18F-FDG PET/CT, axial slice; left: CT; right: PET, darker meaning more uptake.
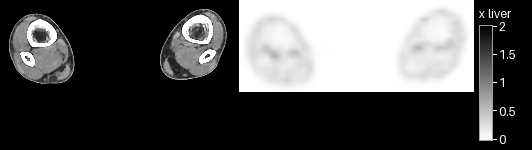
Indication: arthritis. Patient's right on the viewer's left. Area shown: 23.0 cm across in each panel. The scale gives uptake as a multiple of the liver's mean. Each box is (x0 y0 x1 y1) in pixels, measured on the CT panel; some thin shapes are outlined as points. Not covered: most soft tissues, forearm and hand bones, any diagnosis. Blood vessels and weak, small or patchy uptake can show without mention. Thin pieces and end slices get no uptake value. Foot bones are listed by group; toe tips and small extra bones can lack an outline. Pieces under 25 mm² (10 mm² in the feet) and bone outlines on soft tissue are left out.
Lower legs.
Structures:
Left fibula: (199 49 215 63)
Right fibula: (21 50 35 66)
Left tibia: (182 13 213 45); mean uptake 0.1 times the liver's
Right tibia: (27 18 57 46); mean uptake 0.1 times the liver's